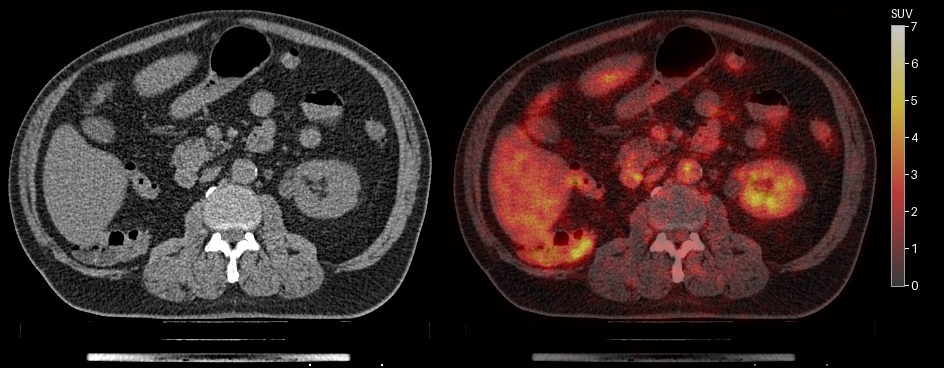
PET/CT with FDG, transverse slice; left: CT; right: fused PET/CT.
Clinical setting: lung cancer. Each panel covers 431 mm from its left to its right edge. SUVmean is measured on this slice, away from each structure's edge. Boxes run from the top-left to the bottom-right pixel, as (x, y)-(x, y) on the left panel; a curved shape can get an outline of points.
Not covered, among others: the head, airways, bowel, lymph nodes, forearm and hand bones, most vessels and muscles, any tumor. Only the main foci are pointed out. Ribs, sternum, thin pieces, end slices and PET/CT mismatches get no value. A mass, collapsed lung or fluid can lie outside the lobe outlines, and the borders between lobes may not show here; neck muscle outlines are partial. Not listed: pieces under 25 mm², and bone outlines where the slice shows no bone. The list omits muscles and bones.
Abdominal level.
Gallbladder (83, 118)-(114, 142): mean SUV 1.4, below the liver. The left kidney is at (295, 160)-(359, 218), mean SUV 3.1, above the liver. Liver (43, 125)-(127, 245) and (134, 52)-(197, 96): mean SUV 2.5. Pancreas (177, 139)-(227, 165): mean SUV 1.6, below the liver. Stomach with its contents (171, 26)-(271, 117): mean SUV 0.6, well below the liver. Aorta, (231, 159)-(256, 182), mean SUV 3.0, above the liver. IVC at (200, 168)-(217, 181).
On PET there is increased uptake at (301, 192)-(331, 208), in or next to the left kidney (SUV up to 5.3 here).
There is increased uptake at (127, 239)-(145, 258) (SUV up to 5.8 here).